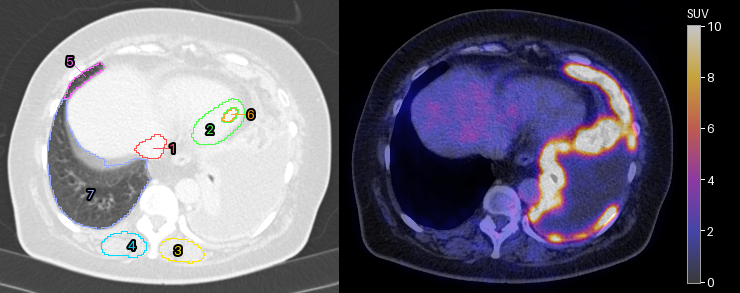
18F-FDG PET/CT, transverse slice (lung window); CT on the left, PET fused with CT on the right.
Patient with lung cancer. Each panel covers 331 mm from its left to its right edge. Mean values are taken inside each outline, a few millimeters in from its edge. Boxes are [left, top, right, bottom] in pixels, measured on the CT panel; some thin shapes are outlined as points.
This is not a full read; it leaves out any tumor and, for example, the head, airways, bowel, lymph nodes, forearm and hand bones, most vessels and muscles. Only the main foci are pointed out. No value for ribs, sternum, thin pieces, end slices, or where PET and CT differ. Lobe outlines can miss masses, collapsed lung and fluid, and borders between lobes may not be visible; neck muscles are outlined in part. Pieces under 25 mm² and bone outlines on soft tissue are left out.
Lower chest and upper abdomen.
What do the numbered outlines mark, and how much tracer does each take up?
1: inferior vena cava, SUVmean 1.4
2: myocardium, SUVmean 2.4
3: left deep back muscles, SUVmean 1.3
4: right deep back muscles, SUVmean 1.4
5: right middle lobe
6: left ventricle
7: right lower lobe, SUVmean 0.4
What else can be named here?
Liver: [68, 68, 166, 153]; SUVmean 2.5
Right ventricle: [164, 77, 232, 121]; SUVmean 1.5
Aorta: [174, 178, 193, 191]
Vertebrae (parts of two levels): [151, 186, 178, 229] and [140, 198, 144, 208] and [139, 216, 151, 228] and outline 137,224 148,227 154,233 171,230 154,247 154,257 149,257 151,244 149,239 137,229
Right ribs: [68, 67, 83, 80] and [50, 101, 58, 115] and [42, 147, 46, 169] and [59, 214, 78, 230]
Left ribs: [279, 90, 287, 104] and [290, 122, 295, 135] and [285, 164, 292, 181] and [251, 213, 274, 237] and [179, 216, 200, 240]
Increased uptake in the lower chest or upper abdomen, left of the midline covers [219, 62, 294, 157] (peak above SUV 10, the top of the scale). Increased uptake in the lower chest or upper abdomen, left of the midline covers [183, 161, 224, 225] (peak above SUV 10, the top of the scale). Increased uptake in the lower chest or upper abdomen, left of the midline covers [202, 203, 275, 243] (peak above SUV 10, the top of the scale).